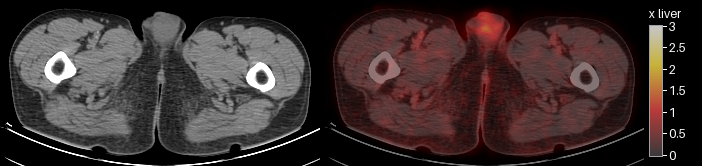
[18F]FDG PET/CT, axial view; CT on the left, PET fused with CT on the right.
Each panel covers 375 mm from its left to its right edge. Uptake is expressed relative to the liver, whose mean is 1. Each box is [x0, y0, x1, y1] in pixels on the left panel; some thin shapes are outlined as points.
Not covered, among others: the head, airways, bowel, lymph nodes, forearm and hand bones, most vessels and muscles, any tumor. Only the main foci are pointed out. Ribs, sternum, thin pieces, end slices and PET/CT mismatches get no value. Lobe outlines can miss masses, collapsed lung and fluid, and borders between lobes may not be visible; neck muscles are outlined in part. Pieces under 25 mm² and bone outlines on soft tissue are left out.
Level of the upper thighs, below the pelvic bones.
| Structure | Location | Uptake |
|---|---|---|
| left gluteus maximus | [188, 101, 273, 139] | mean uptake 0.3 times the liver's |
| right gluteus maximus | [45, 96, 124, 133] | mean uptake 0.3 times the liver's |
| left femur | [246, 62, 274, 91] | mean uptake 0.2 times the liver's |
| right femur | [44, 51, 75, 83] | mean uptake 0.3 times the liver's |